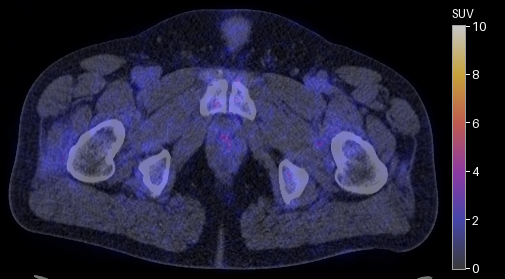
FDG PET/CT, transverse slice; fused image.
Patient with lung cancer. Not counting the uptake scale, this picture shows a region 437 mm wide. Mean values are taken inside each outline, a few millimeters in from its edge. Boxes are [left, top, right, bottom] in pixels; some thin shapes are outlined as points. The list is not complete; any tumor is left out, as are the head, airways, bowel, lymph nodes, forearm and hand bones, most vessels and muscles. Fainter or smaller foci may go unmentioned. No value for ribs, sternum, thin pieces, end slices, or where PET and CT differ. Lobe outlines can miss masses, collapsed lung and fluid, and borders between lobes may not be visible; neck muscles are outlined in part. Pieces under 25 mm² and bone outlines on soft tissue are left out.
Pelvis.
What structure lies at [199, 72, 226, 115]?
Right pubic bone, SUVmean 1.7.
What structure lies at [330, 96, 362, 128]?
Left iliopsoas, SUVmean 1.0.
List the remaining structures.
Left ischium: [278, 159, 308, 203]; SUVmean 1.6
Right ischium: [139, 150, 169, 195]; SUVmean 1.4
Left pubic bone: [229, 79, 255, 120]; SUVmean 1.8
Right femoral artery: [133, 67, 143, 78]
Right iliopsoas: [99, 79, 132, 112]; SUVmean 0.8
Left gluteus maximus: [244, 192, 408, 248]; SUVmean 0.5
Right gluteus maximus: [36, 179, 201, 248]; SUVmean 0.6
Right femoral vein: [147, 69, 157, 78]
Right femur: [67, 119, 125, 182]; SUVmean 0.8
Left femur: [331, 131, 386, 193]; SUVmean 1.0